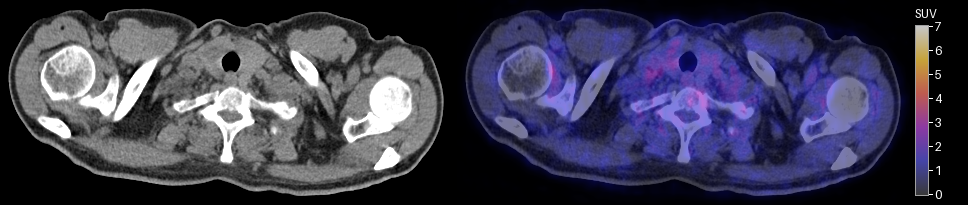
[18F]FDG PET/CT, transverse slice; left: CT; right: fused PET/CT.
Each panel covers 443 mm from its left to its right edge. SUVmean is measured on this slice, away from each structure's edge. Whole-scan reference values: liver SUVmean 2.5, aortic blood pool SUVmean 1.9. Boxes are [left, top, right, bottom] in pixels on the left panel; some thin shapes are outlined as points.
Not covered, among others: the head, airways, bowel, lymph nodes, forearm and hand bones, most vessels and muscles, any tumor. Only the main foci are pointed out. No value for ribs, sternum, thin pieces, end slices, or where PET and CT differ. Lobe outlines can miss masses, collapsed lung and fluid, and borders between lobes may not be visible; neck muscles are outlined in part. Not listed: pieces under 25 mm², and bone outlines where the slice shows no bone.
Lower neck and top of the chest.
| Structure | Location | Uptake |
|---|---|---|
| left thyroid lobe | [239, 49, 264, 84] | SUVmean 1.8, below the liver |
| right thyroid lobe | [206, 51, 223, 76] | SUVmean 2.1, below the liver |
| left deep back muscles | [235, 128, 266, 158] | SUVmean 1.1 |
| right deep back muscles | [189, 122, 220, 152] | SUVmean 1.3 |
| left clavicle | [290, 50, 319, 88] | SUVmean 0.7 |
| right clavicle | outline 155,57 158,60 130,108 120,118 111,119 133,76 | SUVmean 0.7 |
| left humerus | [369, 76, 412, 125] | SUVmean 0.5 |
| right humerus | [41, 46, 95, 100] | SUVmean 0.5 |
| left scapula | [343, 111, 393, 141] and [375, 147, 400, 169] | SUVmean 1.0 |
| right scapula | [75, 78, 117, 118] and [38, 116, 69, 137] | SUVmean 1.1 |
| vertebra | outline 227,88 237,88 245,94 246,107 254,121 232,136 229,144 231,161 222,161 224,134 214,120 198,111 214,104 | SUVmean 1.7 |
| right rib | [174, 97, 205, 112] | - |
| left rib | [270, 103, 295, 118] | - |